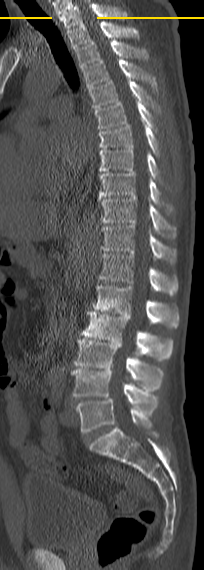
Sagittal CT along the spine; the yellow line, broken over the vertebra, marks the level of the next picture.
The slice is at T1.
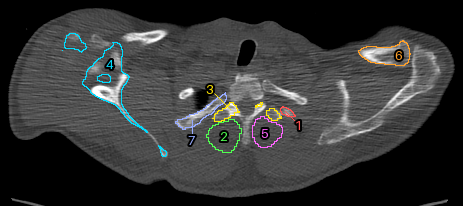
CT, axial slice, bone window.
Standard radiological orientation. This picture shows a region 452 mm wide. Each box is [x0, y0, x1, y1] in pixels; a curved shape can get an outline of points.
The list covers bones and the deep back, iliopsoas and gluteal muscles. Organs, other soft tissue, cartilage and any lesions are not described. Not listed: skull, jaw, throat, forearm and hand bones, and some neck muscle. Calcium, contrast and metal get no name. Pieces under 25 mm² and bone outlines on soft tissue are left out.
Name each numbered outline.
1: left 2nd rib
2: right deep back muscles
3: T2 vertebra
4: right scapula
5: left deep back muscles
6: left clavicle
7: right 2nd rib
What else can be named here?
T1 vertebra: [229, 74, 262, 100] and outline 263,104 265,105 264,109 260,110 248,124 248,135 250,136 248,138 250,141 243,143 243,121 235,113 239,113 245,118 253,113 255,108 261,107
Left 1st rib: outline 266,80 278,88 296,93 307,101 304,104 293,103 286,97 267,91 264,87
Right 1st rib: [178, 88, 193, 98]
Right clavicle: [118, 29, 167, 47] and [86, 35, 112, 49]
Right humerus: [57, 49, 80, 70]
Left scapula: outline 416,45 431,51 439,67 431,87 397,106 370,130 330,144 320,143 321,133 343,111 336,82 346,84 352,104 349,109 351,116 355,119 369,117 408,81 412,73 410,55